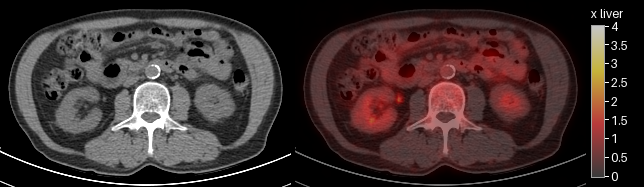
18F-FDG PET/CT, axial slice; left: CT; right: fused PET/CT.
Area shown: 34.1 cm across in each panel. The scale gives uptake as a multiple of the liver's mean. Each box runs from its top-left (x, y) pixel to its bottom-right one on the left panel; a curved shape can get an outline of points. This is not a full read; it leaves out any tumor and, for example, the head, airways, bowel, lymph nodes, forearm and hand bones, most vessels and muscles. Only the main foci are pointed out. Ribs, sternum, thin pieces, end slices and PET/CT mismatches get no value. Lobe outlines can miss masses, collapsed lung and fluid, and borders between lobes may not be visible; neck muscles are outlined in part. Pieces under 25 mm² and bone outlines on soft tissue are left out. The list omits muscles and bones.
The slice passes through the abdomen.
On this slice:
Left kidney: (194, 84) to (234, 120); about 0.9 x liver
Right kidney: (56, 87) to (101, 132); about 1.1 x liver
Pancreas: (117, 58) to (130, 66)
Aorta: (145, 64) to (160, 77)
IVC: (124, 75) to (138, 85)